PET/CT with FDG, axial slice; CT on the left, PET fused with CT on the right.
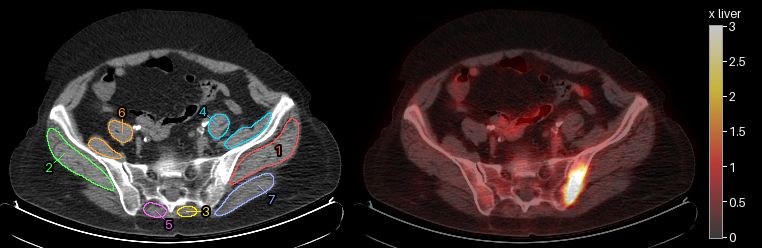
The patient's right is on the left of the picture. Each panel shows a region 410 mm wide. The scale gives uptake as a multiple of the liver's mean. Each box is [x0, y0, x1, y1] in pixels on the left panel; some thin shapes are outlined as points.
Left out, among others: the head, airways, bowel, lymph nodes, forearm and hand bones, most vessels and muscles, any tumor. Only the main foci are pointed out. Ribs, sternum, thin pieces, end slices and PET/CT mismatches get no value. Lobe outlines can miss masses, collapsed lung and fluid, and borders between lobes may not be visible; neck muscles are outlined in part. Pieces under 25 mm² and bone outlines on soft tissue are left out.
Pelvic level.
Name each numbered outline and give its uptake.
1: left gluteus medius, mean uptake 0.3 times the liver's
2: right gluteus medius, mean uptake 0.3 times the liver's
3: left deep back muscles
4: left psoas and iliacus, mean uptake 0.3 times the liver's
5: right deep back muscles, mean uptake 0.4 times the liver's
6: right psoas and iliacus, mean uptake 0.3 times the liver's
7: left gluteus maximus, mean uptake 0.3 times the liver's
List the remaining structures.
Left iliac artery: [201, 120, 208, 126]
Right iliac artery: [134, 125, 139, 130]
Left iliac vein: [197, 136, 208, 145]
Right iliac vein: [136, 137, 141, 145]
Right gluteus maximus: [83, 186, 120, 213]; mean uptake 0.2 times the liver's
Left ilium: outline 282,96 289,98 292,105 267,138 244,150 237,157 218,201 210,209 204,209 203,205 208,198 207,188 215,180 218,158 258,136 268,125; mean uptake 0.6 times the liver's away from the focus
Right ilium: outline 58,105 63,106 74,133 84,145 99,155 121,163 127,180 138,192 140,204 133,215 124,209 120,194 104,165 73,143 50,117 51,110; mean uptake 0.6 times the liver's
Sacrum: [124, 158, 217, 211]; mean uptake 0.6 times the liver's
There is a focus of increased uptake in the left ilium (peak above 3 times the liver's mean, the top of the scale), at [211, 166, 231, 203].